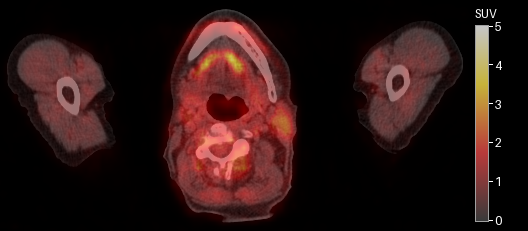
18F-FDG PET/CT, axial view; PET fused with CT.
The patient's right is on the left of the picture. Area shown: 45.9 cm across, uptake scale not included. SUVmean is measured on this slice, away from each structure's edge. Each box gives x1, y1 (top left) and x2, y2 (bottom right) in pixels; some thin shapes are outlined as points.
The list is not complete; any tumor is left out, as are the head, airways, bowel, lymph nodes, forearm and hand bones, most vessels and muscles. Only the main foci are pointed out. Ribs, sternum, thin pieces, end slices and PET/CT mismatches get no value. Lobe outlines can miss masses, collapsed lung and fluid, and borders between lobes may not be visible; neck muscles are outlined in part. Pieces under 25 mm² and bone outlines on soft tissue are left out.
Level of the upper cervical spine.
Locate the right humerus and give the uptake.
At x1=57 y1=76 x2=79 y2=115; SUVmean 0.6.
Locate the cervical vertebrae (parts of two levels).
At x1=211 y1=123 x2=225 y2=133 and x1=243 y1=131 x2=251 y2=137 and outline 229,132 231,140 208,145 208,153 216,158 225,158 239,140 247,143 247,153 237,148 224,167 220,167 216,160 196,156 197,148 205,144 205,135 224,138 and x1=226 y1=149 x2=245 y2=179.
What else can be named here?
Left humerus: x1=386 y1=64 x2=409 y2=101; SUVmean 0.6
A focus of increased uptake lies at the level of the upper neck, over 4 cm in front of the spine, at x1=225 y1=53 x2=242 y2=71; peak SUV 3.8 in this picture. A focus of increased uptake lies at the level of the upper neck, over 4 cm in front of the spine, at x1=200 y1=55 x2=216 y2=69; peak SUV 3.7 in this picture. A focus of increased uptake lies at the level of the upper neck, far left of the midline, at x1=280 y1=118 x2=286 y2=131; peak SUV 2.6 in this picture.